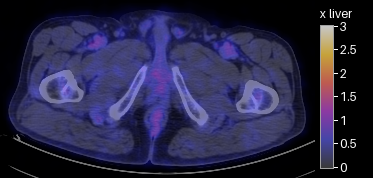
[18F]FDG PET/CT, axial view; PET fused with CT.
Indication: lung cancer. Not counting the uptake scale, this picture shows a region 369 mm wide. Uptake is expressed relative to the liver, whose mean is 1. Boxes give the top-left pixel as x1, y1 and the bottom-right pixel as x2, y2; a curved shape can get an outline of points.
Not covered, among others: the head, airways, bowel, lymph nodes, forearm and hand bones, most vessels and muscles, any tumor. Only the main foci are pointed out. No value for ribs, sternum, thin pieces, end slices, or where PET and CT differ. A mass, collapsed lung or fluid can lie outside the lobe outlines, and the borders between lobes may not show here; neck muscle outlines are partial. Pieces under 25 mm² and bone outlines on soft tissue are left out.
Pelvis.
Outlined structures:
Left gluteus maximus: x1=171 y1=116 x2=289 y2=156; mean uptake 0.2 times the liver's
Right gluteus maximus: x1=24 y1=104 x2=131 y2=152; mean uptake 0.3 times the liver's
Left iliopsoas: x1=241 y1=67 x2=251 y2=78
Right iliopsoas: x1=69 y1=58 x2=79 y2=71
Left inferior pubic (ischiopubic) ramus and ischium: outline 173,67 178,69 189,94 205,112 207,118 203,124 198,124 189,116 172,78; mean uptake 0.4 times the liver's
Right inferior pubic (ischiopubic) ramus and ischium: outline 143,66 146,66 145,76 131,104 119,118 113,119 109,115 110,107 126,93; mean uptake 0.4 times the liver's
Left femur: x1=237 y1=80 x2=278 y2=113; mean uptake 0.5 times the liver's
Right femur: x1=39 y1=70 x2=82 y2=103; mean uptake 0.4 times the liver's